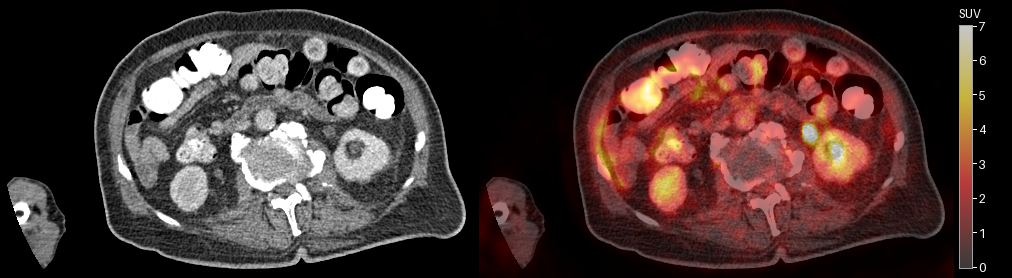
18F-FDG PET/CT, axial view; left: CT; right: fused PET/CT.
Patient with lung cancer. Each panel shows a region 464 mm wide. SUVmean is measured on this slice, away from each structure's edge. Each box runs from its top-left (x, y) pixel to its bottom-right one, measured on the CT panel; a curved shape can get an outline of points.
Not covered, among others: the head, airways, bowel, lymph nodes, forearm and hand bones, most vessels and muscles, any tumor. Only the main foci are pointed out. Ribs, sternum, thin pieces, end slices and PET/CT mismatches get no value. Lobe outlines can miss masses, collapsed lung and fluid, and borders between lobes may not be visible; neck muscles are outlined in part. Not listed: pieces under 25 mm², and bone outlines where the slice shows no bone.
The slice passes through the abdomen.
Anatomy and uptake:
Left kidney: (334, 129) to (388, 179); SUVmean about 3.6
Right kidney: (171, 166) to (207, 211); SUVmean about 4.0
Aorta: (255, 109) to (276, 129); SUVmean about 2.9
Inferior vena cava: (231, 121) to (250, 129)
Left deep back muscles: (298, 195) to (365, 237); SUVmean about 1.1
Right deep back muscles: (220, 210) to (287, 246); SUVmean about 1.0
Left psoas: (320, 155) to (334, 180)
Right psoas: (235, 173) to (251, 202); SUVmean about 1.6
Vertebrae (parts of two levels): (271, 130) to (302, 139) and (308, 150) to (316, 160) and (256, 184) to (274, 189) and (297, 184) to (310, 199) and outline (294, 193) (300, 196) (299, 202) (293, 207) (299, 234) (292, 232) (286, 212) (280, 206) (272, 205) (272, 201) (287, 200)
Right ribs: (118, 155) to (130, 177) and (157, 210) to (177, 225)
Left ribs: (415, 132) to (424, 148) and (406, 178) to (413, 185)
Increased uptake in or close to the left kidney lies at (323, 123) to (341, 149) and (342, 133) to (367, 170); highest among them: peak over SUV 7, where the scale ends. On PET there is increased uptake at (177, 172) to (197, 196), in or next to the right kidney (peak SUV 5.4 in this picture).
There is also increased uptake at (154, 76) to (180, 109), (187, 137) to (199, 149), (274, 62) to (282, 75), (183, 66) to (198, 73) and (213, 68) to (218, 73) (highest among them: peak SUV 6.9 in this picture), outside the named organs. Uptake is also increased at (119, 150) to (131, 172) (peak SUV 4.6 in this picture).